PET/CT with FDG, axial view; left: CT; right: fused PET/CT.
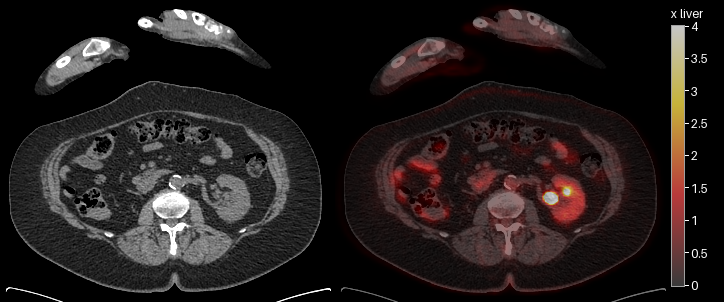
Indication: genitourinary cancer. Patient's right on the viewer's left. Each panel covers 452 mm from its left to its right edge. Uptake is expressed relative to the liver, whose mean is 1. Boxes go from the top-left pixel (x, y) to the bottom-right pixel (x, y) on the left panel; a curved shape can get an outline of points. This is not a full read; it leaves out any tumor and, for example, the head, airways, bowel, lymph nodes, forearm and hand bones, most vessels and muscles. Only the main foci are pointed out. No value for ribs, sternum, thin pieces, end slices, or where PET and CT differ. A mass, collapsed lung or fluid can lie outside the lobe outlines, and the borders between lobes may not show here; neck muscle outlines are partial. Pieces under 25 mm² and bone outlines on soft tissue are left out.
Abdominal level.
[{"structure": "left kidney", "location": "(216, 175) to (249, 220)", "uptake": "mean uptake 1.5 times the liver's"}, {"structure": "aorta", "location": "(168, 175) to (184, 188)", "uptake": "mean uptake 0.7 times the liver's"}, {"structure": "inferior vena cava", "location": "(148, 184) to (153, 189)"}, {"structure": "left deep back muscles", "location": "(178, 230) to (228, 262)", "uptake": "mean uptake 0.2 times the liver's"}, {"structure": "right deep back muscles", "location": "(120, 233) to (170, 263)", "uptake": "mean uptake 0.2 times the liver's"}, {"structure": "left psoas", "location": "(190, 202) to (201, 221)", "uptake": "mean uptake 0.2 times the liver's"}, {"structure": "right psoas", "location": "(140, 203) to (152, 225)", "uptake": "mean uptake 0.2 times the liver's"}, {"structure": "vertebra", "location": "(156, 194) to (185, 218) and outline (180, 222) (184, 222) (189, 226) (175, 231) (174, 241) (176, 247) (173, 253) (171, 236) (168, 231) (162, 229) (161, 224) (173, 228)", "uptake": "mean uptake 0.4 times the liver's"}, {"structure": "right rib", "location": "(105, 232) to (113, 236)"}]
On PET there is increased uptake at (208, 192) to (223, 204) and (227, 186) to (237, 196), in or next to the left kidney (highest among them: peak above 4 times the liver's mean, the top of the scale).